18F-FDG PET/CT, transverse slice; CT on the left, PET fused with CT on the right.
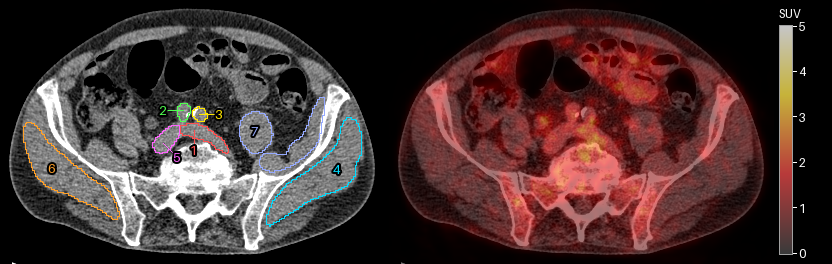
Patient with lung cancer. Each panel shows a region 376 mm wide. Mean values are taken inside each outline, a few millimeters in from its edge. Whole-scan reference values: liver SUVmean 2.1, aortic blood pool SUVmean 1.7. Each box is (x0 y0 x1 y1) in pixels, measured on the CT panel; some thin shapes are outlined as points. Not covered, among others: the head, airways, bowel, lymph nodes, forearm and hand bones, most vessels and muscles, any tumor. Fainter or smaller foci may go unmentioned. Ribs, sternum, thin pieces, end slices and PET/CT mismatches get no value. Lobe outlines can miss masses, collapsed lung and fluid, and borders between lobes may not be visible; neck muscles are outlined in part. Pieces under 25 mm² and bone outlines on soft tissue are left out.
Pelvis.
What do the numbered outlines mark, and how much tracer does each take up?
1: left iliac vein, SUVmean 2.2, similar to the liver
2: right common iliac artery
3: left common iliac artery
4: left gluteus medius, SUVmean 0.6
5: right common iliac vein, SUVmean 1.6, below the liver
6: right gluteus medius, SUVmean 0.7
7: left iliopsoas, SUVmean 0.9
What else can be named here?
Left deep back muscles: (199 223 236 247); SUVmean 0.7
Right deep back muscles: (146 219 184 244); SUVmean 0.7
Left gluteus maximus: (269 210 313 238); SUVmean 0.6
Right gluteus maximus: outline 66,203 76,203 101,214 113,223 116,233 111,235 92,226 90,222 69,212; SUVmean 0.5
Right gluteus minimus: (37 105 56 144)
Right iliopsoas: (63 108 142 169); SUVmean 0.8
Left ilium: outline 329,85 341,86 348,98 339,106 327,145 318,156 274,190 259,223 262,238 258,249 246,249 242,219 257,189 260,173 269,176 287,173 316,147 322,133; SUVmean 1.5
Right ilium: outline 51,79 57,83 62,124 71,144 95,165 127,173 131,195 144,214 138,246 131,246 122,235 122,211 111,183 63,147 52,133 45,103 37,90; SUVmean 1.5
Sacrum: (131 163 256 235); SUVmean 1.6
Vertebra: (168 143 222 167); SUVmean 2.1